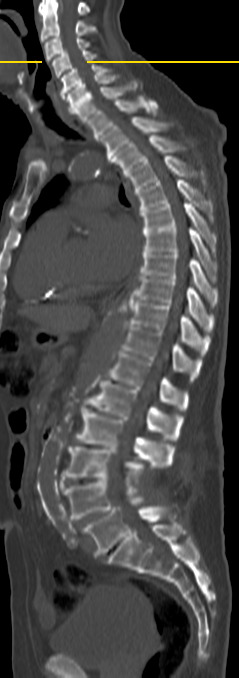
Sagittal CT along the spine; the yellow line, broken over the vertebra, marks the level of the next picture.
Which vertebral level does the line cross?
The line runs through the body of C4.
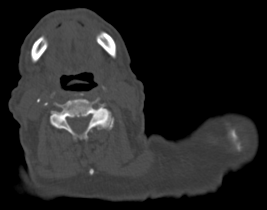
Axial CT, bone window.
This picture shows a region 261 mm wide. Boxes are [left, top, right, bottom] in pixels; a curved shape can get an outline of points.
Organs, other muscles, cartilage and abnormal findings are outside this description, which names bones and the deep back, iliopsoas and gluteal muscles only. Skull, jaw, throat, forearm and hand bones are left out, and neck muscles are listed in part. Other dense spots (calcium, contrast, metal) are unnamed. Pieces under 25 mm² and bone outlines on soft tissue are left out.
[{"structure": "C4 vertebra", "location": "[51, 99, 113, 141]"}, {"structure": "left scapula", "location": "[228, 128, 239, 149]"}]